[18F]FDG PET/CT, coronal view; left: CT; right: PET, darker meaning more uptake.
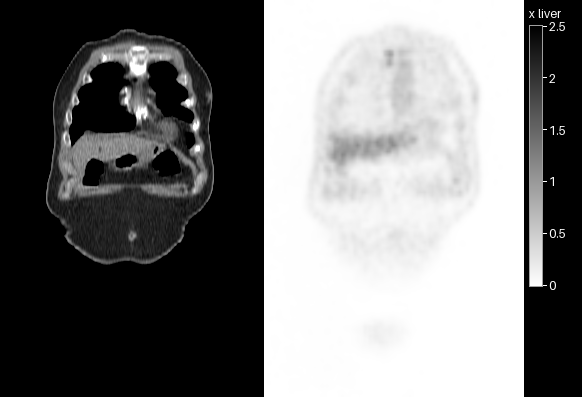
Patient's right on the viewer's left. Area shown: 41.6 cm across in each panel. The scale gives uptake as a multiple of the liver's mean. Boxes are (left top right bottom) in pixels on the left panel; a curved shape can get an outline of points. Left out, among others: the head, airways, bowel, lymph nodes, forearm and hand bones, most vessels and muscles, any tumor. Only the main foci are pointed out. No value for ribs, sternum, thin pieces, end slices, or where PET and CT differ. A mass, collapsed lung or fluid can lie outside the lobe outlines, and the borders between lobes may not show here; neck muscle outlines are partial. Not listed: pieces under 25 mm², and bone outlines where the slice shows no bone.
The plane lies in the front part of the trunk.
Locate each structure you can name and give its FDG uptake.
Structures:
- Liver: (73 134 153 177); here 0.9 times the whole liver's mean
- Right lower lobe: (70 131 82 140)
- Right middle lobe: (70 84 134 130); mean uptake 0.2 times the liver's
- Left upper lobe: (150 63 192 121) and (187 134 193 146); mean uptake 0.2 times the liver's
- Right upper lobe: (87 63 121 90)
- Stomach: (113 144 163 171); mean uptake 0.2 times the liver's
- Sternum: (129 47 148 74) and (136 106 145 118)
- Right ribs: (83 75 90 80) and (73 97 78 102) and (66 113 72 121) and (64 134 69 143)